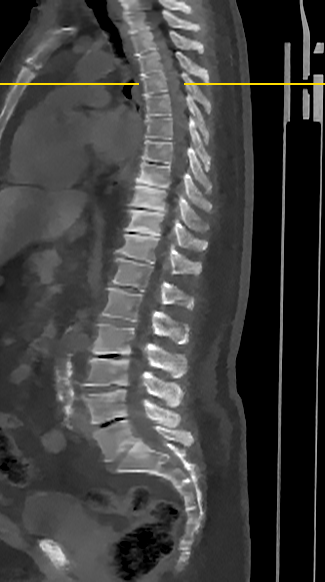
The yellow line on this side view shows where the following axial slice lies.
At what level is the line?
The line runs through the body of T4.
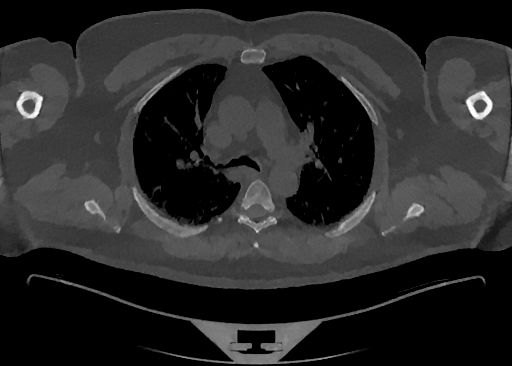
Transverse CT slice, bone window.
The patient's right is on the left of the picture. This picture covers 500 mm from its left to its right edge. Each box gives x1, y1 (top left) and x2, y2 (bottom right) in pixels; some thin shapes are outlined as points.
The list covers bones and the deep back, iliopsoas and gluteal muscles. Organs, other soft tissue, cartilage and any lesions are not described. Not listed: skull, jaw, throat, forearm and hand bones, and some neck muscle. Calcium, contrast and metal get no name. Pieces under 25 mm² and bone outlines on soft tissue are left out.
The T4 vertebra is at x1=241 y1=180 x2=275 y2=210 and x1=238 y1=217 x2=277 y2=233. The left 3rd rib is at outline 341,78 344,78 355,91 359,92 367,100 376,115 377,128 376,125 372,124 366,109 349,90 348,86 341,81. The left 4th rib is at outline 371,195 373,199 367,213 353,227 331,238 324,236 323,234 331,231 338,223 347,220. Right 3rd rib at x1=134 y1=72 x2=176 y2=116. Right 4th rib at outline 135,192 163,219 180,226 208,227 199,233 178,236 155,224 144,213. Sternum at x1=241 y1=47 x2=265 y2=62. The left humerus is at x1=467 y1=90 x2=493 y2=118. Right humerus: x1=15 y1=90 x2=42 y2=118. Left scapula at x1=384 y1=203 x2=424 y2=233. Right scapula: outline 90,199 99,205 110,223 119,225 117,232 100,216 92,215 84,207 84,203. The left deep back muscles are at x1=261 y1=228 x2=297 y2=253. Right deep back muscles: x1=214 y1=226 x2=251 y2=251.